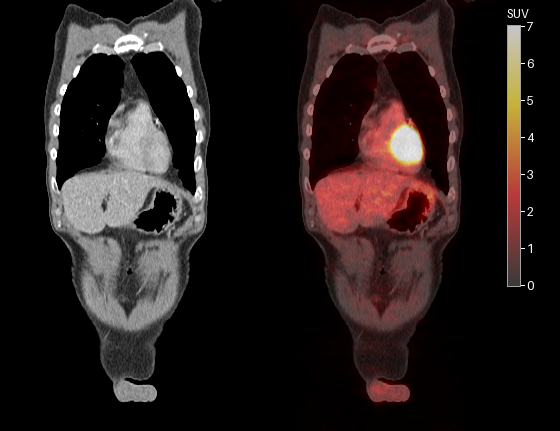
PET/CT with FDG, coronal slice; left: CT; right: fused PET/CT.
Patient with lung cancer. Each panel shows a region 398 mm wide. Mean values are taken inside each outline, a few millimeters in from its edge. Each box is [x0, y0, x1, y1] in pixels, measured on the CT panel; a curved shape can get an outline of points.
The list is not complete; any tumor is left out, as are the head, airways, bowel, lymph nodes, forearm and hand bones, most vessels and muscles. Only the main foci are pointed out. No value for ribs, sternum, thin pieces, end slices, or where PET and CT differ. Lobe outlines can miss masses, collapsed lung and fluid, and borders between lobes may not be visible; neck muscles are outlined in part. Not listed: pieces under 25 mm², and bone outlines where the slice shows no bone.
The plane lies in the front part of the trunk.
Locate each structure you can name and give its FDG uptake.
| Structure | Location | Uptake |
|---|---|---|
| liver | [60, 169, 167, 231] | mean SUV 2.2 |
| lower lobe of the left lung | [178, 156, 194, 192] | - |
| lower lobe of the right lung | outline 95,157 100,157 98,162 79,168 58,186 57,165 69,165 79,159 94,159 | mean SUV 0.4, well below the liver |
| middle lobe of the right lung | [56, 101, 113, 164] | mean SUV 0.4, well below the liver |
| upper lobe of the left lung | [132, 52, 195, 168] | mean SUV 0.3, well below the liver |
| upper lobe of the right lung | [63, 54, 122, 108] | mean SUV 0.3, well below the liver |
| stomach with its contents | [120, 186, 181, 231] | mean SUV 1.3, below the liver |
| heart muscle | [143, 127, 172, 173] | above the display maximum of SUV 7 |
| right atrium | [106, 111, 115, 130] and [106, 137, 111, 149] | - |
| left ventricle | [151, 137, 167, 170] | above the display maximum of SUV 7 |
| right ventricle | [112, 103, 155, 171] | mean SUV 2.5, similar to the liver |
| sternum | [114, 36, 141, 51] | - |
| right ribs | [93, 45, 96, 51] and [73, 67, 78, 76] and [60, 84, 66, 95] and [54, 105, 59, 115] and [53, 126, 58, 134] and [50, 148, 56, 158] and [51, 178, 57, 190] | - |
| left ribs | [159, 43, 161, 50] and [175, 67, 180, 76] and [187, 86, 191, 96] and [194, 109, 198, 121] and [196, 131, 200, 141] and [194, 156, 200, 170] and [195, 187, 200, 198] | - |